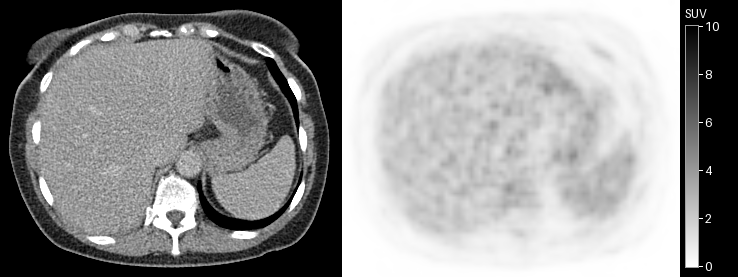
PET/CT with FDG, axial slice; left: CT; right: PET, darker meaning more uptake.
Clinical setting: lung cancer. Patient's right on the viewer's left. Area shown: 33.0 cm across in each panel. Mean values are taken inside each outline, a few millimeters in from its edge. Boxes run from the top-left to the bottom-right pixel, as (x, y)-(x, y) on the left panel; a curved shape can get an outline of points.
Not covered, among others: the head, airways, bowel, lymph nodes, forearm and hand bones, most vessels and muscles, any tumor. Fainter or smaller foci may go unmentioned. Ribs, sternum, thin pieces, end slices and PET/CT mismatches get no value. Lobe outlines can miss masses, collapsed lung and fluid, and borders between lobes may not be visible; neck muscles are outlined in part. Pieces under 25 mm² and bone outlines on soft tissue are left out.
Level of the lung bases and upper abdomen.
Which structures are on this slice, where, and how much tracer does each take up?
[{"structure": "liver", "location": "(40, 38)-(215, 232)", "uptake": "SUVmean 2.2"}, {"structure": "left lower lobe", "location": "outline (199, 184) (204, 199) (213, 210) (236, 220) (264, 220) (290, 201) (277, 217) (264, 226) (229, 228) (219, 225) (207, 214) (200, 200) and (276, 78)-(298, 126)"}, {"structure": "left upper lobe", "location": "(267, 58)-(283, 78)"}, {"structure": "spleen", "location": "(211, 135)-(295, 219)", "uptake": "SUVmean 2.7, above the liver"}, {"structure": "stomach", "location": "(200, 56)-(267, 175)", "uptake": "SUVmean 2.4; in or next to it: peak SUV 4.5 in this picture"}, {"structure": "aorta", "location": "(176, 152)-(201, 177)", "uptake": "SUVmean 1.8, below the liver"}, {"structure": "inferior vena cava", "location": "(148, 146)-(166, 165)", "uptake": "SUVmean 1.8, below the liver"}, {"structure": "left deep back muscles", "location": "(180, 230)-(236, 252)", "uptake": "SUVmean 0.7"}, {"structure": "right deep back muscles", "location": "(123, 230)-(172, 251)", "uptake": "SUVmean 0.6"}, {"structure": "vertebrae (parts of two levels)", "location": "(154, 176)-(193, 223) and (154, 223)-(195, 252)", "uptake": "SUVmean 2.9"}, {"structure": "right ribs", "location": "(71, 43)-(84, 54) and (40, 73)-(50, 91) and (33, 123)-(39, 143) and (40, 179)-(52, 205) and (146, 208)-(153, 223) and (90, 236)-(115, 243)"}, {"structure": "left ribs", "location": "(253, 44)-(273, 57) and (288, 79)-(299, 100) and (299, 129)-(306, 151) and (290, 183)-(303, 211) and (231, 232)-(253, 237)"}]